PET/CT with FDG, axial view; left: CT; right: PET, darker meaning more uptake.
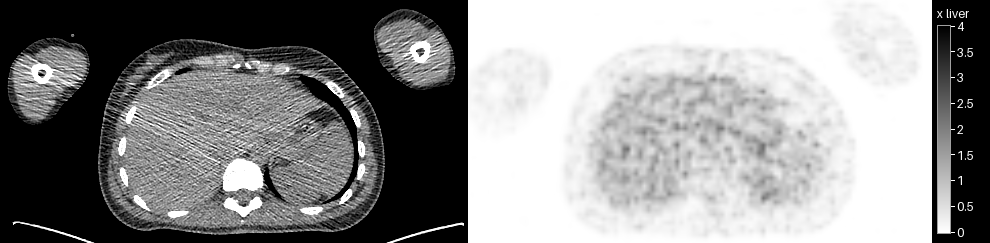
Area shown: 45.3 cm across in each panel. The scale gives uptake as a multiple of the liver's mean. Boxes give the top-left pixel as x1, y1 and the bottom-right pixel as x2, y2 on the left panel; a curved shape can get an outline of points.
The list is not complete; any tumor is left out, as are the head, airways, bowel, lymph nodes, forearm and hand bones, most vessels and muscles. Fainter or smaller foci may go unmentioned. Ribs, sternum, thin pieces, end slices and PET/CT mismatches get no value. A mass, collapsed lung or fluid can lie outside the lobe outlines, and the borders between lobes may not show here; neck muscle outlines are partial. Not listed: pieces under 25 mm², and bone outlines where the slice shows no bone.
Lower chest and upper abdomen.
On this slice:
Liver: x1=125 y1=70 x2=313 y2=208; mean uptake on this slice 1.0 times the whole liver's mean
Left lower lobe: outline 328,98 338,98 350,113 358,144 356,175 342,195 336,198 334,196 342,191 354,166 354,143 345,120 326,100 and x1=265 y1=170 x2=279 y2=195
Left upper lobe: x1=302 y1=77 x2=338 y2=100
Spleen: x1=289 y1=123 x2=351 y2=194; mean uptake 0.9 times the liver's
Stomach: x1=269 y1=118 x2=318 y2=160; mean uptake 1.3 times the liver's; within 1 cm of its outline or inside it: peak uptake 2.2 times the liver's mean
Aorta: x1=249 y1=146 x2=268 y2=163; mean uptake 0.9 times the liver's
Left deep back muscles: x1=248 y1=205 x2=295 y2=224; mean uptake 0.3 times the liver's
Right deep back muscles: x1=195 y1=205 x2=238 y2=224; mean uptake 0.2 times the liver's
Left humerus: x1=410 y1=41 x2=429 y2=63; mean uptake 0.1 times the liver's
Right humerus: x1=31 y1=64 x2=52 y2=83; mean uptake 0.2 times the liver's
Vertebrae (parts of two levels): x1=224 y1=159 x2=261 y2=190 and x1=225 y1=198 x2=234 y2=203 and x1=252 y1=198 x2=260 y2=203 and x1=224 y1=204 x2=260 y2=215
Right ribs: x1=147 y1=70 x2=169 y2=87 and x1=125 y1=107 x2=135 y2=123 and x1=119 y1=139 x2=124 y2=155 and x1=121 y1=168 x2=127 y2=186 and x1=135 y1=196 x2=149 y2=210 and x1=168 y1=211 x2=187 y2=217
Left ribs: x1=327 y1=82 x2=343 y2=97 and x1=350 y1=110 x2=360 y2=126 and x1=358 y1=141 x2=363 y2=155 and x1=358 y1=164 x2=364 y2=178 and x1=339 y1=190 x2=351 y2=203 and x1=301 y1=207 x2=321 y2=214